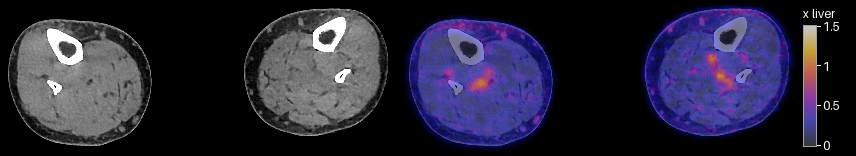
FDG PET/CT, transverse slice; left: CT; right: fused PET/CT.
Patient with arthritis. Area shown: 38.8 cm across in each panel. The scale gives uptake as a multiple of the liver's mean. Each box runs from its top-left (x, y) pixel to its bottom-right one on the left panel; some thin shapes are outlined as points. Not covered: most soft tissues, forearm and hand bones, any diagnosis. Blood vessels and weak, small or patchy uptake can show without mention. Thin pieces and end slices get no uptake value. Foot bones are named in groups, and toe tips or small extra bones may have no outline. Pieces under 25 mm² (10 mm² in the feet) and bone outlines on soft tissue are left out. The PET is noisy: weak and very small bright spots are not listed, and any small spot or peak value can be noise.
Lower legs.
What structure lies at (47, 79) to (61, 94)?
Right fibula.
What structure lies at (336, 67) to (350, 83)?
Left fibula.
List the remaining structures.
Left tibia: (313, 16) to (345, 51); about 0.1 x liver
Right tibia: (47, 27) to (83, 64); about 0.1 x liver